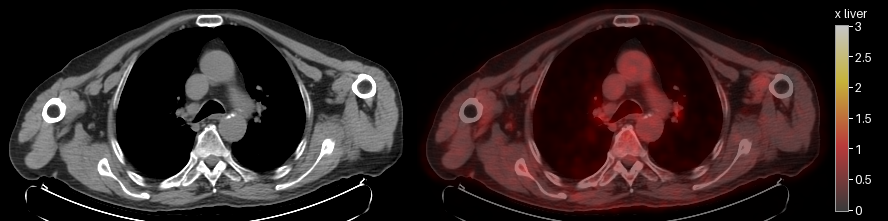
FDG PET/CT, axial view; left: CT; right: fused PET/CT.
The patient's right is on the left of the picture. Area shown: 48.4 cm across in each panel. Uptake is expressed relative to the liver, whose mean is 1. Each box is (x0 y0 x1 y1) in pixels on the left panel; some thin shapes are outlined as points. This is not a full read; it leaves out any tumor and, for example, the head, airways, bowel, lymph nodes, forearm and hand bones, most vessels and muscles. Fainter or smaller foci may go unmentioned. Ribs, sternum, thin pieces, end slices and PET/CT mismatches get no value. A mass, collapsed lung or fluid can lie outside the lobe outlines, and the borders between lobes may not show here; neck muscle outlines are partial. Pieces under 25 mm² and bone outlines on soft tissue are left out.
Thoracic level.
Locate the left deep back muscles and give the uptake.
At (218 176 242 190); mean uptake 0.3 times the liver's.
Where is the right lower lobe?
At (142 171 161 178) and (175 155 188 173).
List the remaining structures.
Right scapula: outline 103,158 107,161 111,172 127,190 133,193 147,193 148,197 131,195 123,189 116,179 101,174 98,170 98,163
Right deep back muscles: (184 178 209 193); mean uptake 0.3 times the liver's
Right upper lobe: (116 28 214 177); mean uptake 0.2 times the liver's
Right ribs: (114 65 131 105) and (112 141 123 162) and outline 192,153 196,157 196,162 181,182 177,185 163,187 162,183 165,180 176,175 185,167 and (128 172 144 185)
Left scapula: outline 326,139 333,142 333,147 329,153 323,155 296,182 282,188 276,187 279,184 294,181 304,174 317,160 322,144
Vertebrae (parts of two levels): (195 126 226 157) and (214 161 224 171) and outline 200,162 205,165 208,171 202,171 190,183 185,185 182,184 188,174 194,170 and (203 168 224 184) and (226 172 239 180); mean uptake 0.9 times the liver's
Left upper lobe: (216 25 305 156); mean uptake 0.2 times the liver's
Left humerus: (352 74 375 97); mean uptake 0.2 times the liver's
Sternum: (197 15 222 26)
Aorta: (199 50 234 81) and (219 114 246 141); mean uptake 0.7 times the liver's
Left ribs: (300 85 310 114) and (296 140 305 158) and (226 154 240 171) and (274 166 288 178)
Right humerus: (42 98 65 122); mean uptake 0.2 times the liver's
Left lower lobe: (233 132 287 170); mean uptake 0.3 times the liver's